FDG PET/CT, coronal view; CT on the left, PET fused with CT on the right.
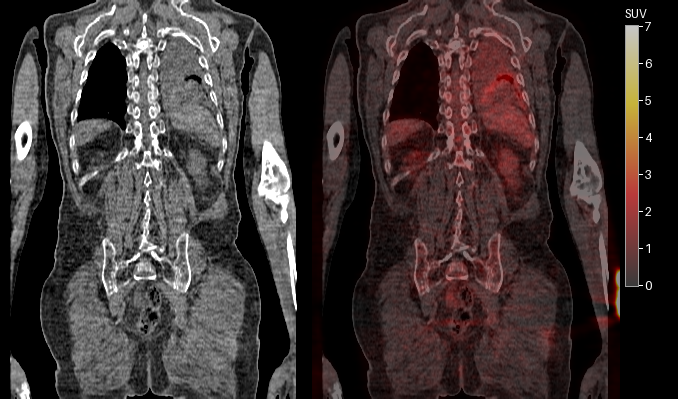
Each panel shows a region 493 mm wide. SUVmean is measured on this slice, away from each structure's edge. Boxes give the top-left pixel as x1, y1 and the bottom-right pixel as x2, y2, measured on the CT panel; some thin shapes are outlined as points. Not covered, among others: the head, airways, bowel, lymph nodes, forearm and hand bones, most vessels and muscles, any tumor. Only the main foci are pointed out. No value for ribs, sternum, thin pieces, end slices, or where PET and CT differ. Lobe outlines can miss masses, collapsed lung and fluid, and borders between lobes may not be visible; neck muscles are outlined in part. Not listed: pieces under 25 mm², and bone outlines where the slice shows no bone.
The plane lies in the back part of the trunk.
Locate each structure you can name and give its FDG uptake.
The left kidney is at x1=188 y1=152 x2=204 y2=173. The liver is at x1=77 y1=120 x2=109 y2=143, SUVmean 1.2. Left lower lobe x1=160 y1=41 x2=204 y2=108: SUVmean 1.1. The right lower lobe is at x1=77 y1=45 x2=125 y2=128, SUVmean 0.3. Spleen, x1=170 y1=105 x2=219 y2=145, SUVmean 1.4. Left deep back muscles x1=151 y1=167 x2=186 y2=246 and x1=147 y1=17 x2=165 y2=38: SUVmean 0.5. Right deep back muscles, x1=105 y1=161 x2=143 y2=254 and x1=124 y1=13 x2=140 y2=40, SUVmean 0.4. Left gluteus maximus x1=163 y1=266 x2=241 y2=394: SUVmean 0.4. The right gluteus maximus is at x1=69 y1=264 x2=132 y2=392, SUVmean 0.4. Left gluteus medius x1=188 y1=238 x2=209 y2=274: SUVmean 0.4. Right gluteus medius: x1=93 y1=245 x2=101 y2=265. The left ilium is at x1=173 y1=232 x2=190 y2=291, SUVmean 0.9. Right ilium, x1=102 y1=238 x2=116 y2=293, SUVmean 0.8. The sacrum is at outline 137,253 139,253 139,256 126,264 125,280 128,279 128,282 121,284 115,291 113,273 116,271 119,262 121,260 129,260 and outline 151,251 159,259 163,257 169,260 170,265 176,270 174,287 165,282 165,272 159,260 152,258 and x1=133 y1=262 x2=155 y2=280, SUVmean 0.9. Left humerus, x1=258 y1=140 x2=289 y2=196, SUVmean 0.2. Right humerus x1=15 y1=120 x2=31 y2=160: SUVmean 0.2. Left scapula outline 182,0 187,1 181,4 181,10 205,22 209,35 216,37 218,41 216,50 211,50 207,30 202,22 189,16 181,16 181,13 173,5 173,2 175,2 178,6: SUVmean 0.7. The right scapula is at outline 113,6 112,14 107,14 106,18 103,16 102,20 92,24 90,33 86,33 83,37 80,55 77,55 74,50 74,39 84,33 91,15 93,17 96,13 101,15 106,13, SUVmean 0.6. The vertebrae (parts of 15 levels) are at x1=142 y1=15 x2=146 y2=23 and x1=141 y1=26 x2=145 y2=36 and x1=124 y1=30 x2=126 y2=35 and x1=156 y1=30 x2=163 y2=36 and x1=137 y1=37 x2=151 y2=46 and x1=126 y1=43 x2=156 y2=57 and x1=133 y1=56 x2=139 y2=68 and x1=146 y1=56 x2=151 y2=68 and x1=135 y1=75 x2=137 y2=87 and x1=147 y1=75 x2=151 y2=89 and x1=133 y1=92 x2=139 y2=102 and x1=148 y1=92 x2=153 y2=104 and x1=133 y1=107 x2=139 y2=119 and x1=149 y1=107 x2=155 y2=117 and x1=133 y1=122 x2=141 y2=147 and x1=150 y1=122 x2=157 y2=145 and x1=154 y1=142 x2=161 y2=154 and x1=130 y1=146 x2=137 y2=154 and x1=141 y1=152 x2=156 y2=166 and x1=156 y1=161 x2=161 y2=169 and x1=132 y1=163 x2=137 y2=169 and x1=144 y1=172 x2=150 y2=184 and x1=144 y1=191 x2=149 y2=205 and x1=143 y1=208 x2=149 y2=224 and x1=141 y1=225 x2=148 y2=237 and x1=140 y1=238 x2=153 y2=250, SUVmean 1.1. Right ribs: x1=95 y1=30 x2=112 y2=44 and x1=113 y1=39 x2=125 y2=48 and x1=85 y1=51 x2=95 y2=65 and x1=126 y1=54 x2=131 y2=66 and x1=127 y1=69 x2=134 y2=81 and x1=81 y1=71 x2=86 y2=83 and x1=127 y1=88 x2=132 y2=96 and x1=76 y1=90 x2=80 y2=102 and x1=127 y1=103 x2=132 y2=113 and x1=71 y1=111 x2=76 y2=123 and x1=126 y1=124 x2=131 y2=132 and x1=70 y1=137 x2=73 y2=147 and x1=115 y1=148 x2=125 y2=160 and x1=73 y1=161 x2=77 y2=171 and x1=81 y1=172 x2=95 y2=183. The left ribs are at outline 167,28 178,28 184,34 195,37 200,43 201,51 197,46 189,42 185,36 173,36 169,33 165,33 and x1=158 y1=41 x2=166 y2=50 and x1=153 y1=54 x2=159 y2=66 and x1=199 y1=56 x2=206 y2=68 and x1=151 y1=69 x2=157 y2=81 and x1=204 y1=73 x2=211 y2=85 and x1=152 y1=86 x2=157 y2=96 and x1=210 y1=92 x2=216 y2=104 and x1=155 y1=101 x2=159 y2=111 and x1=217 y1=112 x2=222 y2=128 and x1=160 y1=120 x2=164 y2=132 and x1=223 y1=139 x2=225 y2=151 and x1=164 y1=148 x2=170 y2=156 and x1=218 y1=161 x2=222 y2=169.
Increased uptake at the level of the pelvis, 26 cm left of the midline covers x1=303 y1=270 x2=307 y2=316 (peak above SUV 7, the top of the scale).